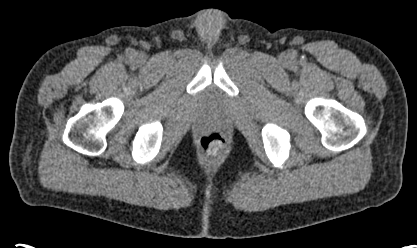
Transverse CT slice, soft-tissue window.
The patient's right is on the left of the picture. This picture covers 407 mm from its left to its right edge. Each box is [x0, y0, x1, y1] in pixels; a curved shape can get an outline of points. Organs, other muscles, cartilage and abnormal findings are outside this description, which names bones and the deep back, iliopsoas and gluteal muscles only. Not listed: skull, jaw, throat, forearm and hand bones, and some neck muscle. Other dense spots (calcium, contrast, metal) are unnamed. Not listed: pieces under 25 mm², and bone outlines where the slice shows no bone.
Pelvic level.
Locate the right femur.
At [63, 97, 124, 155].
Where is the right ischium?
At [133, 121, 161, 164].
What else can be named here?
Right pubic body: [187, 65, 211, 94]
Left ischium: [262, 123, 289, 167]
Right iliopsoas: [91, 61, 127, 91]
Left pubic bone: [215, 63, 238, 97]
Right gluteus maximus: [45, 151, 189, 207]
Left femur: [304, 98, 365, 151]
Left gluteus maximus: [228, 151, 369, 210]
Left iliopsoas: [301, 65, 331, 93]